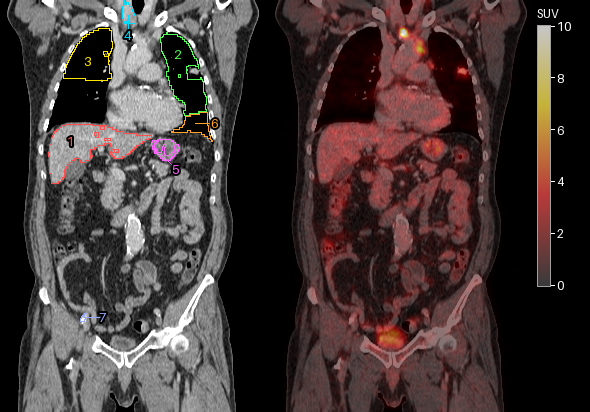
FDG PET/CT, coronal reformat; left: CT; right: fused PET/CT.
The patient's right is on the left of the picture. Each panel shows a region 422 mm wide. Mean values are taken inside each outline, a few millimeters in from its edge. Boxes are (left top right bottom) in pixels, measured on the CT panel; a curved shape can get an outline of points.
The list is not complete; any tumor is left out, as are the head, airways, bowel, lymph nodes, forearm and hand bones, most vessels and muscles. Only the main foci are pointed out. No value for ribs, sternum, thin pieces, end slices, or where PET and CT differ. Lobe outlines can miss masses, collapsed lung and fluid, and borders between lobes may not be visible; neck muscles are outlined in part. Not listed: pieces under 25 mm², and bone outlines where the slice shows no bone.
The plane lies in the middle of the trunk.
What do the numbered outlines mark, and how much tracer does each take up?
1: liver, SUVmean about 2.2
2: left upper lobe, SUVmean about 0.7, well below the liver
3: right upper lobe, SUVmean about 0.6, well below the liver
4: right thyroid lobe, SUVmean about 1.5, below the liver
5: stomach
6: left lower lobe, SUVmean about 0.4, well below the liver
7: right iliac artery
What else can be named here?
Urinary bladder: (110 335 134 349); peak SUV 5.3 in this picture
Gallbladder: (65 159 85 179); SUVmean about 1.5, below the liver
Right lower lobe: (48 107 103 130); SUVmean about 0.3, well below the liver
Right middle lobe: (53 79 109 113); SUVmean about 0.7, well below the liver
Pancreas: (100 174 123 211) and (149 159 168 175); SUVmean about 1.9, similar to the liver
Left thyroid lobe: (136 0 152 23); SUVmean about 1.5, below the liver
Myocardium: outline 164,94 172,96 178,101 182,112 181,121 172,130 166,130 165,132 148,130 144,124 164,125 168,124 173,117 171,105 161,98; SUVmean about 2.3, similar to the liver
Left atrium: (115 88 158 121); SUVmean about 1.7, below the liver
Right atrium: (109 110 128 124); SUVmean about 1.3, below the liver
Left ventricle: (146 99 172 124); SUVmean about 1.6, below the liver
Aorta: (124 213 142 256) and (124 47 151 72); SUVmean about 1.5, below the liver
Left iliac artery: (154 309 159 314)
Left iliac or femoral vein: (155 315 161 325)
Right external iliac or femoral vein: (84 320 89 330)
Inferior vena cava: (110 124 125 130)
Portal and splenic vein: (110 167 125 181) and (98 146 103 151) and (145 170 150 175); SUVmean about 1.5, below the liver
Pulmonary artery: (135 64 159 80); SUVmean about 1.4, below the liver
Left gluteus minimus: (196 290 210 323); SUVmean about 0.7
Left iliopsoas: outline 196,283 200,283 198,289 186,303 177,321 172,325 165,325 166,307 169,303 180,298 and (180 343 197 368); SUVmean about 0.8
Right iliopsoas: (51 305 78 359); SUVmean about 0.9
Left ilium, acetabulum and pubic bone: outline 206,273 211,275 212,282 201,290 192,309 191,319 186,325 174,331 167,344 162,347 148,347 132,363 130,368 127,368 124,362 124,352 128,352 139,345 152,330 163,330 166,326 176,328 188,303 197,293; SUVmean about 1.4
Right pubic bone: outline 96,335 105,345 121,352 123,364 119,368 113,360 100,351 93,351 91,346 96,340; SUVmean about 1.7
Right ilium: (39 287 48 302); SUVmean about 1.4
Left clavicle: (154 11 166 25)
Right clavicle: (104 7 115 20)
Left femur: (170 333 187 351); SUVmean about 0.5
Left humerus: (216 0 230 10); SUVmean about 0.5
Right humerus: (41 0 53 8)
Right ribs: (96 22 107 27) and (80 32 86 36) and (68 45 73 53) and (61 64 64 70) and (54 82 58 91) and (49 99 53 109) and (44 120 48 130) and (38 144 42 153) and (41 170 45 177)
Left ribs: (166 26 179 33) and (188 41 194 48) and (199 58 203 65) and (204 77 207 83) and (207 96 211 102) and (208 110 212 119) and (210 129 215 138) and (215 150 218 160) and (211 174 215 181) and (211 197 214 201)
There is a focus of increased uptake in the chest, near the midline (peak over SUV 10, where the scale ends), at (130 26 146 38). Focal uptake in the chest, left of the midline, next to the aorta, at (146 39 157 53): peak SUV 7.6 in this picture. A focus of increased uptake lies in the left lung field, in or next to the left upper lobe, at (190 67 198 76); peak SUV 4.4 in this picture. There is a focus of increased uptake in the chest, left of the midline, next to the left upper lobe and the pulmonary artery (peak SUV 3.6 in this picture), at (160 62 164 66).